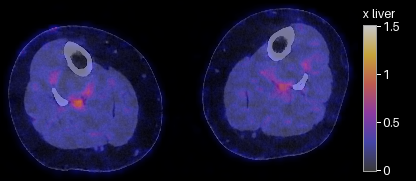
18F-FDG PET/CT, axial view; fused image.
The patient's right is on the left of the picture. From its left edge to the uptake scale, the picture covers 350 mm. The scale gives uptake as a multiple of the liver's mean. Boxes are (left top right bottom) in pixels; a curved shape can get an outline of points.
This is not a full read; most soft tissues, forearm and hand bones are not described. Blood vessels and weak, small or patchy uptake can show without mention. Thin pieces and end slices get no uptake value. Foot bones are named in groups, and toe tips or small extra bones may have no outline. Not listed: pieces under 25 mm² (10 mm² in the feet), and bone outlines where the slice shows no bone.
The slice passes through the lower legs.
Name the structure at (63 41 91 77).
Right tibia, mean uptake 0.1 times the liver's.
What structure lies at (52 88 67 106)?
Right fibula.
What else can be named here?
Left fibula: (294 73 308 90)
Left tibia: (267 25 294 60); mean uptake 0.1 times the liver's